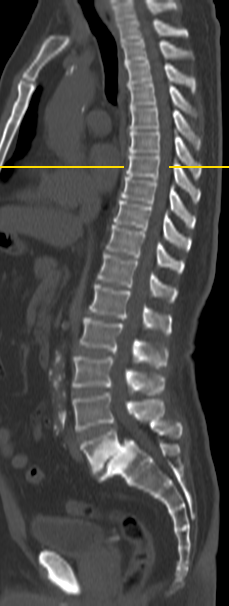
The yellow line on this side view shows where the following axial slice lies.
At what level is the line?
The line runs through the body of T8.
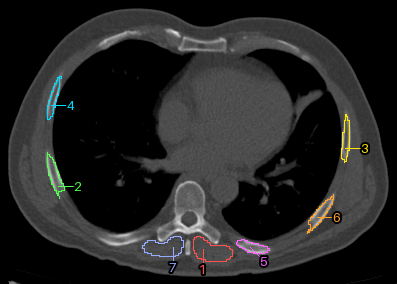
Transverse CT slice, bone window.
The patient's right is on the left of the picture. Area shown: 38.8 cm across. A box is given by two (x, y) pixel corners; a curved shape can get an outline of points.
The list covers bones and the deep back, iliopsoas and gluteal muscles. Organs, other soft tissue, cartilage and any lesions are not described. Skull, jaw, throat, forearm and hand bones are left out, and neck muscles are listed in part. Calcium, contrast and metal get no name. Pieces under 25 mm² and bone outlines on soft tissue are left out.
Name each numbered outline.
1: left deep back muscles
2: right 7th rib
3: left 6th rib
4: right 6th rib
5: left 8th rib
6: left 7th rib
7: right deep back muscles
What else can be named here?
Part of T7: (185, 239)-(189, 255)
T8 vertebra: (157, 180)-(220, 242)
Right 5th rib: (96, 42)-(102, 48)
Right 8th rib: (99, 231)-(147, 245)